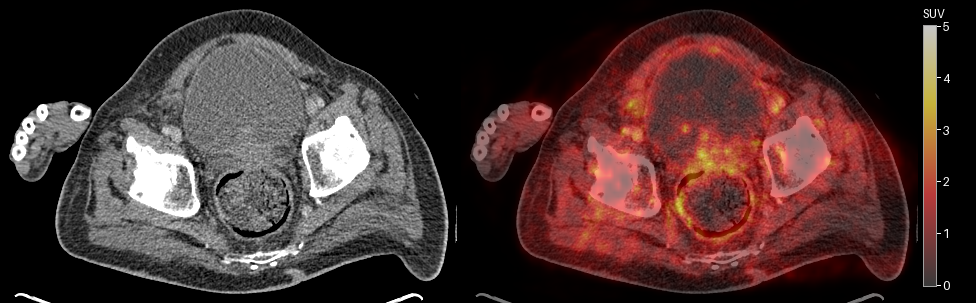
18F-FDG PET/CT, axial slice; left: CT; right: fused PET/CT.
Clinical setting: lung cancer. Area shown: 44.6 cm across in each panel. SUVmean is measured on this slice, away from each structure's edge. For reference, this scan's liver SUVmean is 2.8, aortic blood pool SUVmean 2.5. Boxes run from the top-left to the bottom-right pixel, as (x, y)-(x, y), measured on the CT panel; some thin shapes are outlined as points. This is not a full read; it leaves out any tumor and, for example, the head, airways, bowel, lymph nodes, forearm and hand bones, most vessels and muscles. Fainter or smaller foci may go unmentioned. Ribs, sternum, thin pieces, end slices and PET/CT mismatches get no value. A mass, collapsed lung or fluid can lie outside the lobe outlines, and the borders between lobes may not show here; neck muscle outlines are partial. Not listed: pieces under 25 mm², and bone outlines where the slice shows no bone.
Pelvic level.
| Structure | Location | Uptake |
|---|---|---|
| left external iliac or femoral artery | (316, 97)-(324, 107) | - |
| right external iliac artery | (162, 126)-(171, 135) | - |
| left external iliac or femoral vein | (305, 99)-(317, 115) | - |
| right external iliac or femoral vein | (170, 128)-(181, 142) | - |
| left gluteus maximus | (309, 189)-(420, 253) | mean SUV 0.7 |
| right gluteus maximus | (90, 220)-(231, 270) | mean SUV 1.5 |
| left gluteus medius | (372, 116)-(404, 191) | mean SUV 1.3 |
| right gluteus medius | (93, 157)-(130, 224) | mean SUV 1.3 |
| left gluteus minimus | outline (370, 119) (380, 132) (383, 164) (371, 182) (352, 190) (372, 159) | mean SUV 1.5 |
| right gluteus minimus | outline (111, 151) (117, 152) (121, 170) (129, 183) (130, 195) (155, 211) (141, 210) (122, 196) (110, 175) | mean SUV 1.3 |
| left iliopsoas muscle | (312, 92)-(355, 127) | mean SUV 1.1 |
| right iliopsoas muscle | (127, 122)-(172, 151) | mean SUV 1.3 |
| left iliac bone and acetabulum | (302, 116)-(368, 196) | mean SUV 1.1 |
| right iliac bone and acetabulum | (127, 137)-(198, 216) | mean SUV 1.3 |
| sacrum | outline (293, 248) (297, 253) (288, 252) (279, 256) (272, 265) (269, 261) (259, 262) (257, 267) (252, 268) (251, 262) (238, 259) (225, 261) (225, 257) (240, 259) (256, 253) (272, 253) | - |